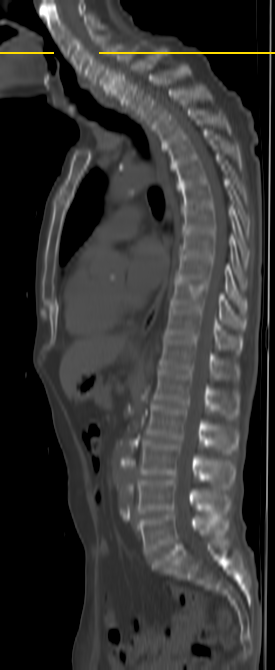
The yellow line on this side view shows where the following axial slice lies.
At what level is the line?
The line crosses the C4 vertebral body.
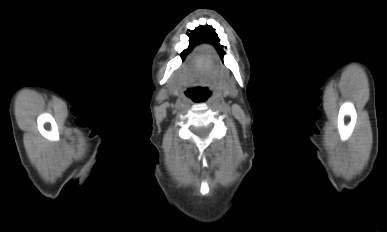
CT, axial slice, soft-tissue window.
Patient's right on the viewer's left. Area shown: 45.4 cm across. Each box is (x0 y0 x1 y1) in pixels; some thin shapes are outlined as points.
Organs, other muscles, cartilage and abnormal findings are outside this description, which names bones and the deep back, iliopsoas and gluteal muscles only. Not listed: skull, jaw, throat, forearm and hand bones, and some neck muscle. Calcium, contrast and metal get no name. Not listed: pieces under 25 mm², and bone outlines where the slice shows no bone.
[{"structure": "part of C3", "location": "(192 104 206 110)"}, {"structure": "C4 vertebra", "location": "(177 110 225 138)"}, {"structure": "part of C5", "location": "(189 136 217 158)"}, {"structure": "part of C6", "location": "(202 158 206 166)"}, {"structure": "part of C7", "location": "(200 182 208 194)"}, {"structure": "left humerus", "location": "(338 102 355 138)"}, {"structure": "right humerus", "location": "(37 112 58 139)"}, {"structure": "left deep back muscles (part)", "location": "(211 154 225 177)"}, {"structure": "right deep back muscles (part)", "location": "(181 160 193 175)"}]